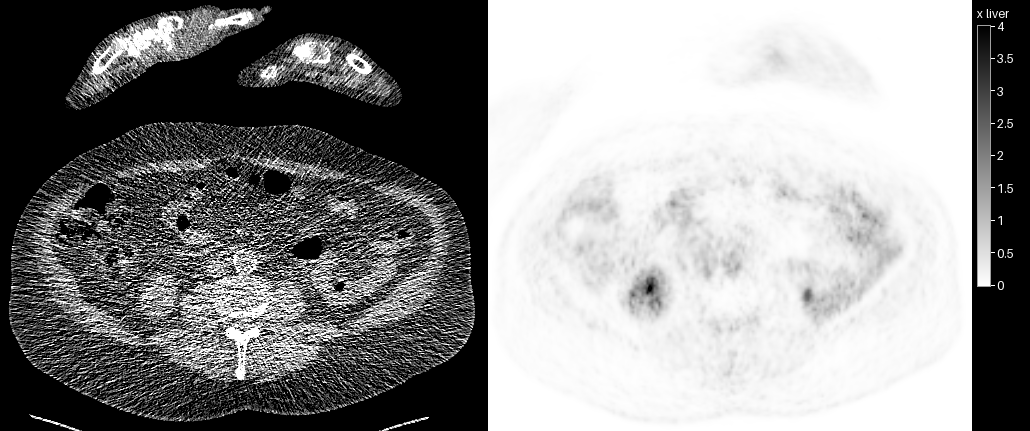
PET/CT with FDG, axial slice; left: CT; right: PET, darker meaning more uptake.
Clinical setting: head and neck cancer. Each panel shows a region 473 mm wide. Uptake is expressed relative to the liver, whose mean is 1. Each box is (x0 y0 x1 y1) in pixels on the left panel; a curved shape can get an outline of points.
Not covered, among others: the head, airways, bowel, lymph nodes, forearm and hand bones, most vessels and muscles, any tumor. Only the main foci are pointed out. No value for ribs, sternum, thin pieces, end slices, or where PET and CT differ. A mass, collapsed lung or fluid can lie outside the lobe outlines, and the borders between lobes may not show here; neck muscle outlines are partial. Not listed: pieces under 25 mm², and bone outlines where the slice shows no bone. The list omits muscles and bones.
Abdominal level.
[{"structure": "right kidney", "location": "(137 273 175 316)", "uptake": "mean uptake 1.9 times the liver's"}, {"structure": "aorta", "location": "(230 251 255 275)", "uptake": "mean uptake 0.9 times the liver's"}, {"structure": "inferior vena cava", "location": "(206 260 228 276)", "uptake": "mean uptake 0.8 times the liver's"}]
Increased uptake in or close to the right kidney lies at (154 277 169 295) and (167 297 171 305); brightest of these: peak over 4 x liver, where the scale ends.
There is also increased uptake at (317 290 322 300) (peak uptake 2.5 times the liver's mean).